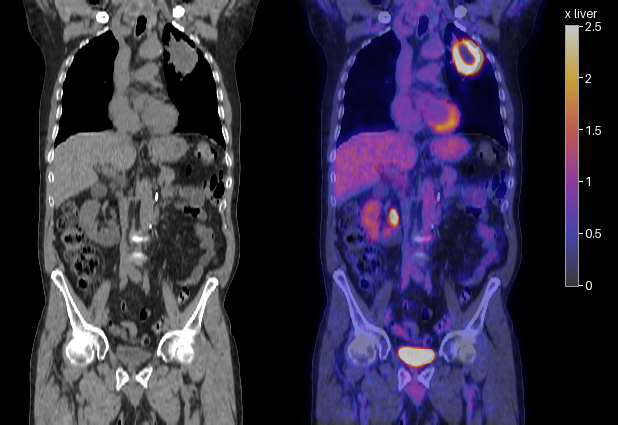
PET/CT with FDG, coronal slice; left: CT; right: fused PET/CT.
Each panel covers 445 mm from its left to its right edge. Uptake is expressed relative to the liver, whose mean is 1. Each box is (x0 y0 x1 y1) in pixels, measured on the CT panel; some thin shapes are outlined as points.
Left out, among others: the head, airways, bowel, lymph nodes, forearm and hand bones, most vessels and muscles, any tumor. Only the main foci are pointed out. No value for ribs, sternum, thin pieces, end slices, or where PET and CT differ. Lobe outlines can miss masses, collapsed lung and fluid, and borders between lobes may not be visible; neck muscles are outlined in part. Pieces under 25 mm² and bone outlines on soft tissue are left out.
The plane lies in the middle of the trunk.
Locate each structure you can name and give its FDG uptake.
[{"structure": "urinary bladder", "location": "(116 347 150 365)", "uptake": "peak over 2.5 x liver, where the scale ends"}, {"structure": "right kidney", "location": "(80 200 115 243)", "uptake": "mean uptake 1.1 times the liver's"}, {"structure": "liver", "location": "(53 131 137 205)", "uptake": "mean uptake on this slice 1.0 times the whole liver's mean"}, {"structure": "left lower lobe", "location": "(176 94 224 146)", "uptake": "mean uptake 0.2 times the liver's"}, {"structure": "right lower lobe", "location": "(56 97 111 143)", "uptake": "mean uptake 0.2 times the liver's"}, {"structure": "right middle lobe", "location": "(62 69 112 102)", "uptake": "mean uptake 0.2 times the liver's"}, {"structure": "left upper lobe", "location": "(163 50 215 115) and (162 25 184 46)", "uptake": "mean uptake 0.2 times the liver's"}, {"structure": "right upper lobe", "location": "(71 31 118 77)", "uptake": "mean uptake 0.2 times the liver's"}, {"structure": "pancreas", "location": "(160 166 174 183) and (116 191 121 196)", "uptake": "mean uptake 0.8 times the liver's"}, {"structure": "stomach", "location": "(149 137 188 161)", "uptake": "mean uptake 1.1 times the liver's"}, {"structure": "left thyroid lobe", "location": "(147 9 156 27)"}, {"structure": "right thyroid lobe", "location": "(124 9 134 24)"}, {"structure": "myocardium", "location": "outline 163,103 172,103 175,106 178,112 177,124 169,133 150,133 146,125 149,125 150,128 166,128 170,124 171,112"}, {"structure": "left atrium", "location": "(143 97 160 124)", "uptake": "mean uptake 0.8 times the liver's"}, {"structure": "right atrium", "location": "(108 94 138 130)", "uptake": "mean uptake 0.8 times the liver's"}, {"structure": "left ventricle", "location": "(148 106 171 127)", "uptake": "mean uptake 1.1 times the liver's"}, {"structure": "aorta", "location": "(139 181 154 230) and (138 41 161 58) and (130 87 134 93)", "uptake": "mean uptake 0.8 times the liver's"}, {"structure": "left iliac artery", "location": "(143 269 149 293)"}, {"structure": "left external iliac artery", "location": "(165 319 168 324)"}, {"structure": "right iliac artery", "location": "(119 275 126 290)"}, {"structure": "right external iliac artery", "location": "(103 309 108 315)"}, {"structure": "left common iliac vein", "location": "(129 266 141 283)"}, {"structure": "left external iliac vein", "location": "(162 325 168 333)"}, {"structure": "right common iliac vein", "location": "(119 262 128 277)"}, {"structure": "right external iliac vein", "location": "(102 316 107 324)"}, {"structure": "inferior vena cava", "location": "(120 200 128 230) and (120 237 128 258) and (118 131 129 143)"}, {"structure": "portal and splenic vein", "location": "(102 166 115 177) and (158 175 161 180)"}, {"structure": "pulmonary artery", "location": "(133 66 157 80)", "uptake": "mean uptake 0.8 times the liver's"}, {"structure": "left gluteus medius", "location": "(214 300 218 324)"}, {"structure": "right gluteus medius", "location": "(45 297 57 333)", "uptake": "mean uptake 0.4 times the liver's"}, {"structure": "left gluteus minimus", "location": "(204 300 214 336)", "uptake": "mean uptake 0.3 times the liver's"}, {"structure": "right gluteus minimus", "location": "(56 287 66 343)", "uptake": "mean uptake 0.3 times the liver's"}, {"structure": "left iliopsoas", "location": "(164 284 202 330) and (189 353 205 380)", "uptake": "mean uptake 0.3 times the liver's"}, {"structure": "right iliopsoas", "location": "(69 284 107 327) and (66 369 78 380)", "uptake": "mean uptake 0.3 times the liver's"}, {"structure": "left hip bone", "location": "outline 209,278 216,278 217,283 214,290 207,297 198,333 194,333 193,336 185,336 175,355 172,358 166,358 165,361 164,358 157,355 162,337 168,334 169,331 184,330 185,325 200,305 203,291", "uptake": "mean uptake 0.4 times the liver's"}, {"structure": "left pubic bone", "location": "(136 366 151 386)", "uptake": "mean uptake 0.6 times the liver's"}, {"structure": "right ilium and acetabulum", "location": "outline 56,269 61,272 69,296 83,321 87,325 91,325 92,328 99,328 106,337 108,352 104,358 97,358 97,350 93,346 89,346 88,343 84,343 83,340 76,340 72,333 72,325 64,294 51,277 52,272 55,272", "uptake": "mean uptake 0.5 times the liver's"}, {"structure": "right pubic bone", "location": "(116 369 128 390)"}, {"structure": "left clavicle", "location": "(173 6 183 18)"}, {"structure": "right clavicle", "location": "(97 12 107 21)"}, {"structure": "left femur", "location": "(176 344 193 361)"}, {"structure": "right femur", "location": "(66 337 93 365)", "uptake": "mean uptake 0.3 times the liver's"}, {"structure": "vertebra", "location": "(135 237 140 240) and (137 253 140 255)"}, {"structure": "right ribs", "location": "(98 28 107 33) and (80 41 88 46) and (66 56 72 65) and (59 75 65 80) and (56 91 61 99) and (56 106 61 118) and (53 125 58 140) and (48 150 52 161) and (48 172 52 180) and (49 197 52 205)"}, {"structure": "left ribs", "location": "(173 22 183 30) and (191 37 198 43) and (206 53 212 61) and (213 72 218 80) and (217 91 222 99) and (218 106 223 118) and (222 128 227 143) and (226 153 230 165) and (226 178 230 186) and (219 200 225 208)"}]
On PET there is increased uptake at (108 209 115 224), in or next to the right kidney (peak over 2.5 x liver, where the scale ends).
An area of increased uptake lies in the chest, left of the midline, next to the left upper lobe, covering (170 37 202 74); peak over 2.5 x liver, where the scale ends.